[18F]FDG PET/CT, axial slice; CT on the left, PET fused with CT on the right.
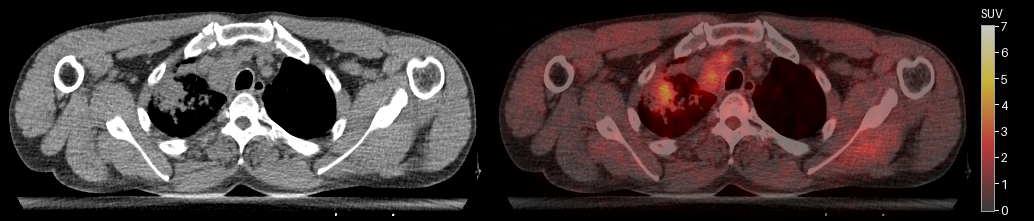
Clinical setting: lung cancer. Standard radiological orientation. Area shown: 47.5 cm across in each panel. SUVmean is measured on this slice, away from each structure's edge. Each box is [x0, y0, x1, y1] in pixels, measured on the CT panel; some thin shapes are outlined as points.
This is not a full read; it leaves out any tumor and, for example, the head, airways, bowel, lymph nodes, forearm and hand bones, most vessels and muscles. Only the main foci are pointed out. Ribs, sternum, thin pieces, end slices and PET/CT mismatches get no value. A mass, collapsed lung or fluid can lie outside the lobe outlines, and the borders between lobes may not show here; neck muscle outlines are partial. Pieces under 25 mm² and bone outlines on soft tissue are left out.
Thoracic level.
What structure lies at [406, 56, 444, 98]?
Left humerus, SUVmean 0.4.
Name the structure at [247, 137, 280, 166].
Left deep back muscles, SUVmean 0.7.
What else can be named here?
Sternum: [215, 21, 274, 44]
Right ribs: [184, 25, 215, 58] and [148, 65, 164, 84] and [139, 110, 149, 132] and [161, 140, 189, 153]
Vertebra: [222, 94, 274, 150]; SUVmean 1.4
Right scapula: outline 115,115 123,120 134,140 167,178 156,172 133,143 118,138 109,131 107,120; SUVmean 0.8
Right deep back muscles: [202, 137, 237, 166]; SUVmean 0.7
Left ribs: [278, 30, 307, 62] and [325, 70, 340, 92] and outline 262,108 287,133 317,145 317,150 304,153 279,138 270,125 260,118 and [332, 120, 344, 139]
Left scapula: outline 398,88 406,93 407,102 391,122 371,130 349,153 319,172 362,138 378,110; SUVmean 1.1
Right upper lobe: [148, 107, 164, 132] and [170, 132, 190, 136]
Left upper lobe: [262, 57, 334, 138]; SUVmean 0.5
Right humerus: [54, 54, 83, 91]; SUVmean 0.5
There is a focus of increased uptake in the chest, right of the midline (peak SUV 4.2 in this picture), at [167, 81, 183, 104]. A focus of increased uptake lies in the chest, right of the midline, at [214, 65, 234, 85]; peak SUV 3.7 in this picture. A focus of increased uptake lies in the chest, near the midline, at [229, 53, 238, 64]; peak SUV 3.5 in this picture.